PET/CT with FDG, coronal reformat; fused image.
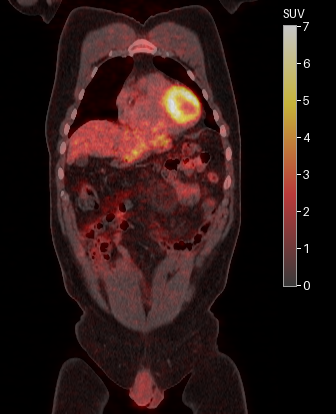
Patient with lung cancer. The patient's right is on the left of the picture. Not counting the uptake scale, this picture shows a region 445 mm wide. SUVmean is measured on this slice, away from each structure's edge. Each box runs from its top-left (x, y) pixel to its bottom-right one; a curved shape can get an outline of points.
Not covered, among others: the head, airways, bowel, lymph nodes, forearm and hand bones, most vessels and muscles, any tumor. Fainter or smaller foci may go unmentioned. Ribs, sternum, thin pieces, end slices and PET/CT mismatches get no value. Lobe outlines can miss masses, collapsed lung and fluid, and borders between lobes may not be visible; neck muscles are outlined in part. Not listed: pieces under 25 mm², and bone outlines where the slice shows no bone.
The plane lies in the front part of the trunk.
Outlined structures:
- Gallbladder: (75, 154) to (87, 166)
- Liver: (66, 120) to (162, 164); SUVmean about 2.3
- Right middle lobe: (68, 88) to (120, 136); SUVmean about 0.4, well below the liver
- Left upper lobe: outline (154, 58) (161, 58) (162, 60) (167, 58) (184, 69) (187, 78) (200, 90) (218, 130) (205, 125) (207, 112) (202, 101) (199, 100) (193, 90) (183, 81) (172, 78) (158, 68) (154, 63); SUVmean about 0.4, well below the liver
- Right upper lobe: (85, 58) to (131, 93); SUVmean about 0.4, well below the liver
- Stomach: outline (164, 137) (171, 139) (171, 147) (167, 151) (161, 151) (160, 153) (151, 151) (143, 160) (122, 168) (111, 166) (113, 159) (141, 154) (156, 140); SUVmean about 2.4, similar to the liver
- Myocardium: (163, 88) to (200, 130); SUVmean about 4.5, above the liver
- Right atrium: (116, 88) to (138, 121); SUVmean about 1.6, below the liver
- Left ventricle: (174, 96) to (195, 123); SUVmean about 4.0, above the liver
- Right ventricle: (128, 75) to (181, 134); SUVmean about 1.7, below the liver
- Sternum: (128, 39) to (155, 53)
- Right ribs: (92, 67) to (96, 76) and (79, 90) to (83, 98) and (71, 109) to (75, 119) and (64, 124) to (68, 134) and (60, 142) to (64, 153) and (59, 169) to (61, 177) and (60, 191) to (63, 194)
- Left ribs: (186, 71) to (193, 80) and (203, 90) to (206, 98) and (213, 111) to (217, 121) and (219, 126) to (224, 136) and (226, 146) to (230, 158) and (223, 176) to (229, 186)